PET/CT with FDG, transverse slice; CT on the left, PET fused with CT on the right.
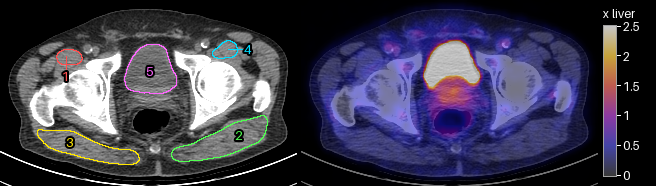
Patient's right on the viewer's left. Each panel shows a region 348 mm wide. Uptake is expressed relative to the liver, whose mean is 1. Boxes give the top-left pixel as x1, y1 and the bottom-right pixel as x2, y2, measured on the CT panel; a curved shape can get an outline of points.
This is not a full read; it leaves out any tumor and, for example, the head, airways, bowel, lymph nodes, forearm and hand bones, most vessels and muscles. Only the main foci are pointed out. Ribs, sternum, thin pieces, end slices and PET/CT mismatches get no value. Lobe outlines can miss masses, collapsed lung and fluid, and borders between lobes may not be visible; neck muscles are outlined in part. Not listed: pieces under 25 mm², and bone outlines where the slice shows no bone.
The slice passes through the pelvis.
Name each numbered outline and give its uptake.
1: right iliopsoas, mean uptake 0.4 times the liver's
2: left gluteus maximus, mean uptake 0.3 times the liver's
3: right gluteus maximus, mean uptake 0.3 times the liver's
4: left iliopsoas, mean uptake 0.3 times the liver's
5: urinary bladder, peak above 2.5 times the liver's mean, the top of the scale
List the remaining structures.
Left femoral artery: x1=201 y1=39 x2=209 y2=47
Right femoral artery: x1=83 y1=45 x2=91 y2=53
Left external iliac or femoral vein: x1=194 y1=43 x2=201 y2=51
Right external iliac or femoral vein: x1=92 y1=47 x2=98 y2=55
Right gluteus medius: x1=22 y1=87 x2=28 y2=97
Left hip bone around the acetabulum: outline 178,53 208,57 209,64 198,72 200,84 197,85 211,99 233,100 222,112 193,129 190,126 195,119 196,100 190,75 178,64; mean uptake 0.4 times the liver's
Right hip bone around the acetabulum: x1=76 y1=56 x2=118 y2=133; mean uptake 0.5 times the liver's
Coccyx or lowest sacrum: x1=150 y1=146 x2=159 y2=152
Left femur: x1=197 y1=61 x2=242 y2=102 and x1=253 y1=81 x2=269 y2=111; mean uptake 0.2 times the liver's
Right femur: x1=30 y1=69 x2=103 y2=125; mean uptake 0.3 times the liver's